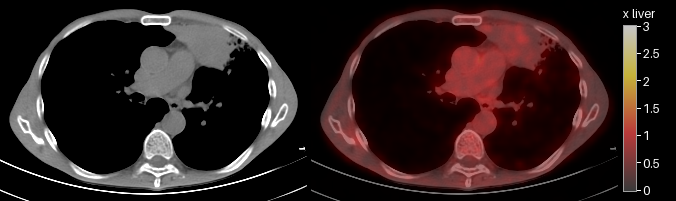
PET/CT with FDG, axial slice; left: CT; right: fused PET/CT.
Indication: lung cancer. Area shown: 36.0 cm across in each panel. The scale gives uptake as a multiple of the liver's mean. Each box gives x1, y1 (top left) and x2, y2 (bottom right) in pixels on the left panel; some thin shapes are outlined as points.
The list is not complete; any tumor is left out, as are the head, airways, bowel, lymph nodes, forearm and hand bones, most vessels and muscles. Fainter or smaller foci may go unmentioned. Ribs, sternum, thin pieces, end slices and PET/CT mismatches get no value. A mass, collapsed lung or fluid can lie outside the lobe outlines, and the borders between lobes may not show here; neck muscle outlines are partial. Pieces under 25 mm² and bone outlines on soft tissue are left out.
Thoracic level.
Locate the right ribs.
At x1=65 y1=23 x2=85 y2=36 and x1=39 y1=57 x2=48 y2=75 and x1=37 y1=98 x2=43 y2=116 and x1=45 y1=130 x2=56 y2=150 and x1=74 y1=166 x2=104 y2=177.
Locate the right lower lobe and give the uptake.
At x1=70 y1=98 x2=167 y2=172; mean uptake 0.1 times the liver's.
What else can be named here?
Right deep back muscles: x1=124 y1=174 x2=152 y2=186
Vertebrae (parts of two levels): x1=144 y1=130 x2=172 y2=158 and x1=135 y1=164 x2=178 y2=176 and x1=155 y1=177 x2=159 y2=185; mean uptake 0.8 times the liver's
Pulmonary artery: x1=134 y1=50 x2=193 y2=95; mean uptake 0.8 times the liver's
Right scapula: x1=17 y1=117 x2=43 y2=143
Left deep back muscles: x1=161 y1=175 x2=196 y2=186
Sternum: x1=141 y1=15 x2=171 y2=25
Aorta: x1=141 y1=47 x2=166 y2=71 and x1=162 y1=111 x2=185 y2=135; mean uptake 0.8 times the liver's
Right upper lobe: x1=42 y1=21 x2=172 y2=157; mean uptake 0.1 times the liver's
Left lower lobe: x1=173 y1=89 x2=268 y2=169; mean uptake 0.2 times the liver's
Left ribs: x1=226 y1=28 x2=246 y2=39 and x1=258 y1=53 x2=270 y2=67 and x1=268 y1=81 x2=275 y2=97 and x1=261 y1=109 x2=270 y2=127 and outline 249,147 251,148 250,152 238,166 228,171 219,172 237,159
Left upper lobe: x1=190 y1=50 x2=267 y2=97 and x1=231 y1=51 x2=237 y2=56; mean uptake 0.3 times the liver's
Left scapula: x1=271 y1=104 x2=287 y2=126